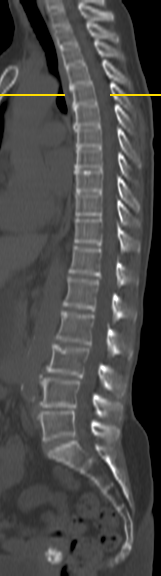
The yellow line on this side view shows where the following axial slice lies.
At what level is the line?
The slice is at T5.
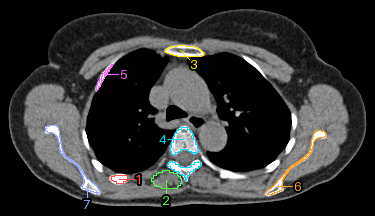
Axial CT, soft-tissue window.
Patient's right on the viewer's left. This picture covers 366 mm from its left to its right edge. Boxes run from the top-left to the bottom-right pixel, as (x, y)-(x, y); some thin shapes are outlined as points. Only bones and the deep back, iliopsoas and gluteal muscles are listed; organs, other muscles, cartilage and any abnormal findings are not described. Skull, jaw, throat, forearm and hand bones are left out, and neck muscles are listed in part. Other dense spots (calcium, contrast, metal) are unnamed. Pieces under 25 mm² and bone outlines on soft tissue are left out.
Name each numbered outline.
1: right 5th rib
2: right deep back muscles
3: sternum
4: T5 vertebra
5: right 2nd rib
6: left scapula
7: right scapula
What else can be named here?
Left 2nd rib: (244, 56)-(266, 78)
Left 3rd rib: (291, 115)-(295, 129)
Left 4th rib: (285, 139)-(294, 152)
Left 5th rib: (267, 161)-(278, 171)
Left 6th rib: (221, 171)-(237, 177) and (201, 155)-(210, 165)
Right 3rd rib: (84, 132)-(89, 149)
Right 4th rib: (93, 161)-(101, 171)
Left deep back muscles: (191, 169)-(218, 188)